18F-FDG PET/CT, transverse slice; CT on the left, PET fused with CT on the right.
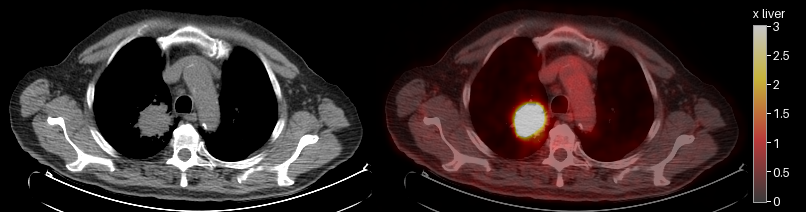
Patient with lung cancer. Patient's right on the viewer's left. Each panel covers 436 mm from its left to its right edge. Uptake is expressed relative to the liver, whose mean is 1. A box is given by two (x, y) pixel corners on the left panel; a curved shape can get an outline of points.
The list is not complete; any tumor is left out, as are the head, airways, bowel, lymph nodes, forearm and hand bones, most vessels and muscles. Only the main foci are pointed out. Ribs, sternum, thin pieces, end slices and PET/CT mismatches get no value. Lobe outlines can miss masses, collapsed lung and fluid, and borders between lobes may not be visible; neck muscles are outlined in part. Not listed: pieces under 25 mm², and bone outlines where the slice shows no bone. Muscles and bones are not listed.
The slice passes through the chest.
The left upper lobe is at (200, 50)-(276, 160), mean uptake 0.2 times the liver's. Right upper lobe, (95, 38)-(171, 158) and (171, 119)-(177, 132), mean uptake 0.3 times the liver's. Aorta (183, 63)-(218, 126): mean uptake 0.8 times the liver's.
Focal uptake in the right lung field, in or next to the right upper lobe, at (136, 101)-(171, 140): peak above 3 times the liver's mean, the top of the scale.